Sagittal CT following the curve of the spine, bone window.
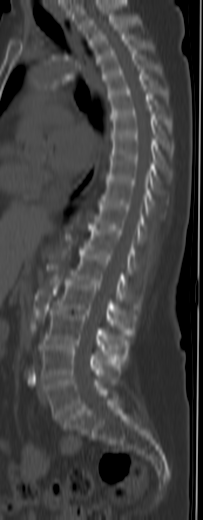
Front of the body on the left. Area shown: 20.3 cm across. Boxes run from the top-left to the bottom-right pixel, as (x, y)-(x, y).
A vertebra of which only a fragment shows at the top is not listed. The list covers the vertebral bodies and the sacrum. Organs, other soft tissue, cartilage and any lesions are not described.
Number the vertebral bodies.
The C7 vertebra is at (65, 0)-(78, 11) (only partly shown). T1: (74, 14)-(87, 26). T2: (86, 28)-(101, 40). T3: (94, 43)-(110, 56). The T4 vertebra is at (101, 59)-(120, 74). T5 at (107, 75)-(126, 94). T6 at (110, 95)-(133, 114). The T7 vertebra is at (114, 115)-(136, 134). T8 at (113, 140)-(137, 159). T9 at (109, 160)-(136, 179). T10 at (102, 185)-(132, 204). The T11 vertebra is at (96, 208)-(126, 229). The T12 vertebra is at (86, 230)-(118, 256). L1: (76, 255)-(102, 284). L2 at (62, 284)-(93, 309). L3 at (49, 310)-(83, 344). The L4 vertebra is at (42, 345)-(74, 374). L5 at (47, 380)-(79, 414). Sacrum and coccyx: (63, 400)-(169, 489).